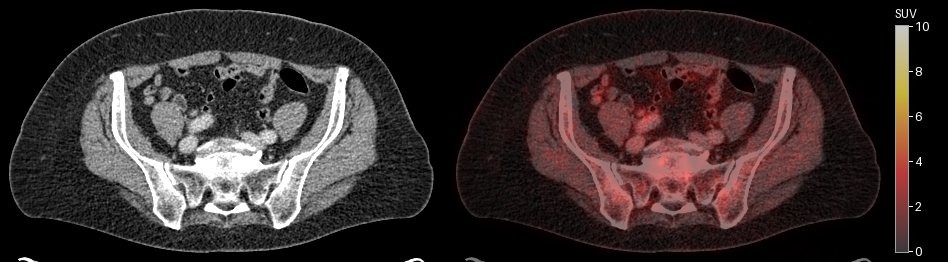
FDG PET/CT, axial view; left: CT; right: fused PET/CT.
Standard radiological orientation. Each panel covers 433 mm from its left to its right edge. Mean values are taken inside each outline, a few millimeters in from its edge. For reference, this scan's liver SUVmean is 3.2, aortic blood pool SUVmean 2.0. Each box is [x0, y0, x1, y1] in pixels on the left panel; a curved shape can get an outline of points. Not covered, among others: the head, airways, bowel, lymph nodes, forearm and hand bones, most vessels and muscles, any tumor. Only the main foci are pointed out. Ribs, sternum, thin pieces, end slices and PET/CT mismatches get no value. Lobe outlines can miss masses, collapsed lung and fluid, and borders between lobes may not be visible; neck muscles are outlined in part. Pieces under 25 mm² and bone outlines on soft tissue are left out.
The slice passes through the pelvis.
Outlined structures:
Left iliac artery: [261, 130, 277, 143]
Right iliac artery: [187, 116, 213, 132]
Left iliac vein: [241, 131, 266, 149]
Right iliac vein: [178, 136, 196, 152]
Left deep back muscles: [234, 211, 265, 226]; SUVmean 0.7
Right deep back muscles: [187, 210, 220, 224]; SUVmean 0.8
Left gluteus maximus: [304, 181, 353, 214]; SUVmean 0.9
Right gluteus maximus: outline 120,190 136,196 145,205 151,217 144,217 136,207 121,198 117,192
Left gluteus medius: [304, 93, 374, 195]; SUVmean 1.3
Right gluteus medius: outline 87,108 96,111 100,130 109,146 142,174 148,185 148,198 87,166 80,135; SUVmean 1.2
Left gluteus minimus: [343, 82, 359, 129]; SUVmean 1.1
Right gluteus minimus: [100, 87, 117, 147]
Left iliacus: outline 331,81 336,82 336,89 325,133 313,146 295,149 311,129; SUVmean 1.2
Left psoas: [272, 102, 305, 137]; SUVmean 1.2
Right psoas: [152, 102, 183, 141]; SUVmean 1.6
Right iliacus: outline 127,102 140,132 159,151 160,157 141,152 127,137; SUVmean 1.2
Left ilium: outline 340,68 348,70 348,75 339,132 317,154 306,171 300,188 299,212 285,226 275,227 266,202 283,180 290,159 316,147 326,133 331,123; SUVmean 1.8
Right ilium: outline 117,71 123,76 126,137 143,156 162,162 166,178 185,201 179,229 167,226 155,214 154,196 146,174 113,133 113,81 110,74; SUVmean 1.8
Sacrum: [164, 151, 285, 215]; SUVmean 1.9
Vertebra: [204, 139, 253, 149]